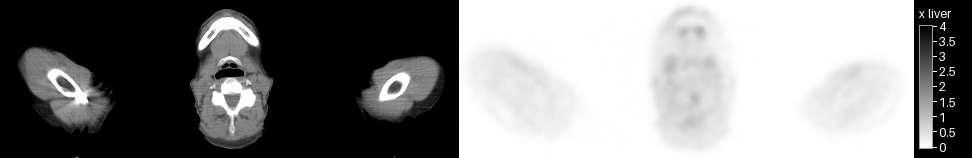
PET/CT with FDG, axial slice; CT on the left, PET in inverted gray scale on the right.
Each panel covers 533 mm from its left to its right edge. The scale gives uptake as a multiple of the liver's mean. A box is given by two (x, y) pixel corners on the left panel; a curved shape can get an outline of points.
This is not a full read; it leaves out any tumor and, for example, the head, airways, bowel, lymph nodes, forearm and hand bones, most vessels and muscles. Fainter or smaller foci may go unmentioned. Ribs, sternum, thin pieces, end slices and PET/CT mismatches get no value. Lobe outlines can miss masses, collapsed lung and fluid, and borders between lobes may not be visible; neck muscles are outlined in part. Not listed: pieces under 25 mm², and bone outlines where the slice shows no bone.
Level of the middle cervical spine.
The left humerus is at (380, 73)-(410, 99), mean uptake 0.4 times the liver's. Right humerus, (47, 68)-(86, 102), mean uptake 0.4 times the liver's. Cervical vertebrae (parts of two levels) at (221, 78)-(241, 92) and outline (248, 90) (254, 96) (253, 102) (249, 106) (242, 106) (232, 123) (225, 108) (212, 101) (213, 92) (221, 94) (226, 105) (234, 110) (242, 93).